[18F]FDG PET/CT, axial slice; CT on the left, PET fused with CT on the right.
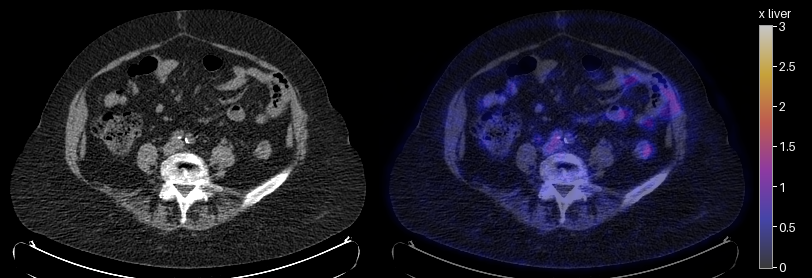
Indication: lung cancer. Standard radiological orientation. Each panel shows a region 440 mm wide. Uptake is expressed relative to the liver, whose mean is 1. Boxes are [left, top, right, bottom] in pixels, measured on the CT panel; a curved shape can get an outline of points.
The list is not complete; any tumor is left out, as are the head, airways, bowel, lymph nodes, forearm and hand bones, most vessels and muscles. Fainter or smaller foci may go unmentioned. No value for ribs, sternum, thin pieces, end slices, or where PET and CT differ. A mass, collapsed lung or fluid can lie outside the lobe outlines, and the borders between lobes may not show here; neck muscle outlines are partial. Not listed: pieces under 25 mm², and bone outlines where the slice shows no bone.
Level of the iliac crests.
[{"structure": "left common iliac artery", "location": "[184, 133, 194, 144]"}, {"structure": "right common iliac artery", "location": "[171, 131, 183, 140]"}, {"structure": "left common iliac vein", "location": "[175, 142, 183, 148]"}, {"structure": "right common iliac vein", "location": "[162, 142, 174, 155]"}, {"structure": "left paraspinal muscles", "location": "[189, 201, 236, 230]", "uptake": "about 0.3 x liver"}, {"structure": "right paraspinal muscles", "location": "[124, 198, 178, 229]", "uptake": "about 0.3 x liver"}, {"structure": "left psoas muscle", "location": "[210, 146, 233, 170]", "uptake": "about 0.3 x liver"}, {"structure": "right psoas muscle", "location": "[138, 145, 156, 172]", "uptake": "about 0.3 x liver"}, {"structure": "left iliac bone", "location": "outline 284,172 287,175 276,188 257,201 245,204 249,193", "uptake": "about 0.4 x liver"}, {"structure": "vertebrae (parts of two levels)", "location": "[161, 154, 198, 174] and outline 184,171 192,175 205,172 208,181 221,190 212,190 206,198 194,199 186,209 182,222 177,196 173,192 163,197 159,194 171,176 181,175", "uptake": "about 0.5 x liver"}]